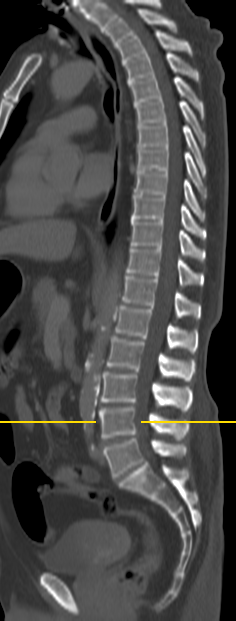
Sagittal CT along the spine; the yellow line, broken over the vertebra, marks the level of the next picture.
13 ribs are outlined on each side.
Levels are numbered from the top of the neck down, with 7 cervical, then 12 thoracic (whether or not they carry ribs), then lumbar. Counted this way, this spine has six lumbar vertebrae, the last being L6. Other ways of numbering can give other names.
The slice is at L5.
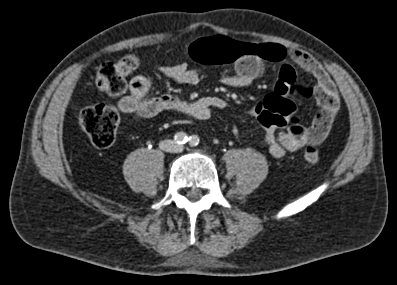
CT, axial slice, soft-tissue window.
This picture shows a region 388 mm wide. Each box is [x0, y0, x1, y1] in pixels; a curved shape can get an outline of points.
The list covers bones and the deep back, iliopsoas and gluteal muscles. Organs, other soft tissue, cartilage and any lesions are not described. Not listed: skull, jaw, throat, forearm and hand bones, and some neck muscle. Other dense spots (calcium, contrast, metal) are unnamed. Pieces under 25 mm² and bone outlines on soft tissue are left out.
The L5 vertebra is at outline 185,155 206,156 212,161 218,189 229,206 212,202 209,208 201,209 194,219 194,241 190,240 190,216 186,209 179,208 174,200 158,208 152,206 164,198 169,189 173,163. Left ilium at outline 325,183 326,189 317,200 301,211 276,217 285,206. Left deep back muscles: [200, 211, 257, 255]. Right deep back muscles: [131, 211, 188, 254]. Left psoas: [224, 150, 265, 194]. Right psoas: [126, 148, 165, 194].